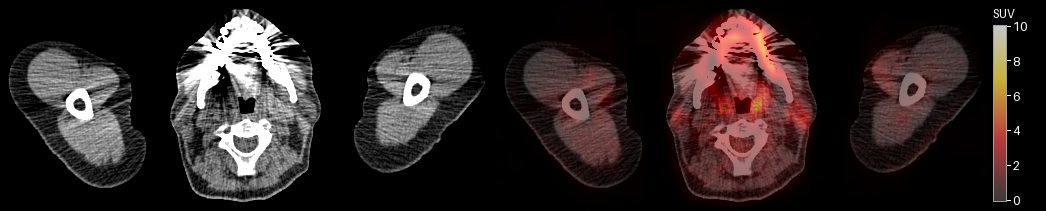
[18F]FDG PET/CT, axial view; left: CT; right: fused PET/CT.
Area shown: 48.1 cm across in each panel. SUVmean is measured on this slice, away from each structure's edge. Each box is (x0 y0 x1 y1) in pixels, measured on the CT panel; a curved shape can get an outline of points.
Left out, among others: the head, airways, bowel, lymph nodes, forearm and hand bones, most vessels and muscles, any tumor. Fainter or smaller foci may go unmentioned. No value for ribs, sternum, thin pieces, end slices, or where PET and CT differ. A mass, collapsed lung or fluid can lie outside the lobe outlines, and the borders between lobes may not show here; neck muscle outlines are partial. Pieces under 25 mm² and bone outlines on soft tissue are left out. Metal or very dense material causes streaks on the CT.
Level of the upper cervical spine.
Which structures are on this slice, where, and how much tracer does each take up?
| Structure | Location | Uptake |
|---|---|---|
| left humerus | (403 72 429 106) | SUVmean about 0.8 |
| right humerus | (66 88 92 120) | SUVmean about 0.9 |
| cervical vertebra | (215 119 270 174) | SUVmean about 1.6 |
There is a focus of increased uptake at the level of the upper neck, left of the midline, in front of the spine (peak SUV 6.1 in this picture), at (255 92 268 113). Focal uptake at the level of the upper neck, over 4 cm in front of the spine, at (257 27 278 71): peak SUV 5.7 in this picture. A focus of increased uptake lies at the level of the upper neck, over 4 cm in front of the spine, at (226 33 245 42); peak SUV 4.9 in this picture. A focus of increased uptake lies at the level of the upper neck, right of the midline, in front of the spine, at (225 105 231 109); peak SUV 4.4 in this picture.